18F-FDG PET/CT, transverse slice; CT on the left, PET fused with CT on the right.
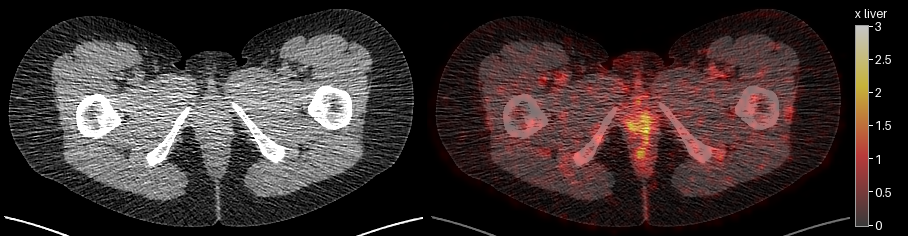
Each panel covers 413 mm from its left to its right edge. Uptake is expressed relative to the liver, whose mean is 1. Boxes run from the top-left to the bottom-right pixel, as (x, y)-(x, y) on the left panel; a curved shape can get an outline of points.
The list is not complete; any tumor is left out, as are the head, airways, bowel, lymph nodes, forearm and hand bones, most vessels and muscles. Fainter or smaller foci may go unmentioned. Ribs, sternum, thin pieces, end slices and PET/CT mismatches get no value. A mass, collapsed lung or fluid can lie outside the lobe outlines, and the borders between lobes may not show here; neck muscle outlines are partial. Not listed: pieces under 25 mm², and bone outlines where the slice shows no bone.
Pelvis.
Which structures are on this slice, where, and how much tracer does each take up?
| Structure | Location | Uptake |
|---|---|---|
| left gluteus maximus | (247, 132)-(360, 196) | mean uptake 0.2 times the liver's |
| right gluteus maximus | (67, 140)-(185, 198) | mean uptake 0.2 times the liver's |
| left inferior pubic (ischiopubic) ramus and ischium | outline (227, 102) (240, 106) (262, 134) (286, 148) (281, 161) (272, 162) (262, 154) (247, 126) | mean uptake 0.7 times the liver's |
| right inferior pubic (ischiopubic) ramus and ischium | outline (186, 108) (191, 110) (175, 134) (165, 159) (149, 165) (146, 155) (164, 141) (176, 118) | mean uptake 0.7 times the liver's |
| left femur | (308, 85)-(352, 130) | mean uptake 0.5 times the liver's |
| right femur | (76, 93)-(120, 138) | mean uptake 0.4 times the liver's |
There is also increased uptake at (217, 126)-(221, 132) (peak uptake 2.5 times the liver's mean), outside the named organs.